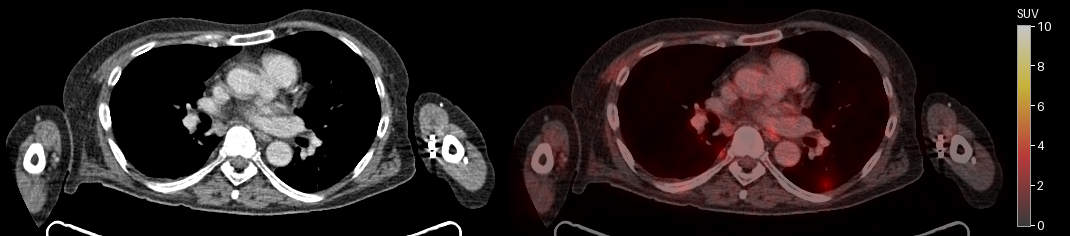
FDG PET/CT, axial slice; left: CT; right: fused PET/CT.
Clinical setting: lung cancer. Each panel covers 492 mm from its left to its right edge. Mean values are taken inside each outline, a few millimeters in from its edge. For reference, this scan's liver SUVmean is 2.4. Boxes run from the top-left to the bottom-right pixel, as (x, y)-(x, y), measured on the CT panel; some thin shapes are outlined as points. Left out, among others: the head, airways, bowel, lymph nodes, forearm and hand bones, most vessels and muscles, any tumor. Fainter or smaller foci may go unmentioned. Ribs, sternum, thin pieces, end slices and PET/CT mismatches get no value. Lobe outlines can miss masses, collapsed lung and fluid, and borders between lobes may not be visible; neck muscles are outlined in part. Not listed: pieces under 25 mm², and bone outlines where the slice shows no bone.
The slice passes through the chest.
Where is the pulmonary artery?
At (312, 139)-(320, 148).
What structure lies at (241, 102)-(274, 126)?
Left atrium, SUVmean 1.6, below the liver.
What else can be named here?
Left ribs: (343, 39)-(360, 55) and (375, 78)-(384, 97) and (377, 116)-(387, 137) and (352, 152)-(371, 177) and outline (257, 153) (263, 164) (284, 184) (296, 191) (320, 198) (305, 201) (281, 191) (257, 166) (254, 160)
Right upper lobe: (111, 46)-(239, 129); SUVmean 0.5, well below the liver
Left humerus: (442, 135)-(463, 162); SUVmean 0.5
Left lower lobe: (275, 135)-(373, 192); SUVmean 0.9, well below the liver
Sternum: (229, 30)-(274, 45)
Right lower lobe: (115, 121)-(219, 178); SUVmean 0.7, well below the liver
Right humerus: (24, 142)-(44, 173); SUVmean 0.9
Right middle lobe: (131, 82)-(197, 120); SUVmean 0.5, well below the liver
Left deep back muscles: (241, 179)-(280, 203); SUVmean 0.9
Aorta: (226, 67)-(267, 94) and (266, 141)-(291, 166); SUVmean 1.8, below the liver
Left upper lobe: (272, 32)-(379, 138); SUVmean 0.5, well below the liver
Vertebrae (parts of three levels): (223, 127)-(256, 157) and (223, 162)-(231, 168) and (246, 164)-(256, 171) and (221, 167)-(256, 185) and (232, 190)-(237, 197)
Junction of the right ventricular outflow tract and the main pulmonary artery: (263, 55)-(296, 86); SUVmean 1.9, below the liver
Right deep back muscles: (197, 175)-(230, 198); SUVmean 0.9
Right ribs: (132, 42)-(153, 55) and (109, 69)-(120, 85) and (100, 106)-(110, 129) and (111, 141)-(128, 172) and outline (221, 151) (223, 158) (220, 163) (182, 188) (160, 191) (149, 186) (181, 181) (215, 161)